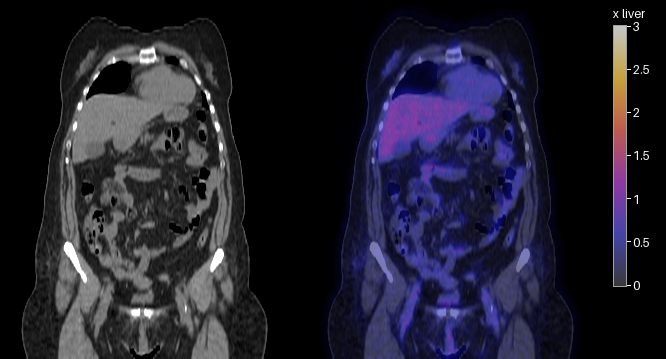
FDG PET/CT, coronal slice; left: CT; right: fused PET/CT.
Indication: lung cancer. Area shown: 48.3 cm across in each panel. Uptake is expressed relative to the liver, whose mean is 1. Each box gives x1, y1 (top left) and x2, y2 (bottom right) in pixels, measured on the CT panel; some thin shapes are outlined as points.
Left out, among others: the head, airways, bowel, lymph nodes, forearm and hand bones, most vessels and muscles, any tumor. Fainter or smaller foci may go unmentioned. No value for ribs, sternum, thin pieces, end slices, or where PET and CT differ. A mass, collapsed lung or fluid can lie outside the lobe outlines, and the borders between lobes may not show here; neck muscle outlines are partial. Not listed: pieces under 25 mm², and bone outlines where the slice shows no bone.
The plane lies in the front part of the trunk.
[{"structure": "urinary bladder", "location": "x1=139 y1=300 x2=145 y2=302 and x1=132 y1=300 x2=135 y2=302 and x1=147 y1=300 x2=150 y2=302"}, {"structure": "gallbladder", "location": "x1=85 y1=140 x2=104 y2=158", "uptake": "mean uptake 0.5 times the liver's"}, {"structure": "liver", "location": "x1=73 y1=94 x2=169 y2=161", "uptake": "here 0.9 times the whole liver's mean"}, {"structure": "right middle lobe", "location": "x1=87 y1=62 x2=130 y2=96", "uptake": "mean uptake 0.2 times the liver's"}, {"structure": "left upper lobe", "location": "x1=203 y1=94 x2=207 y2=105 and x1=168 y1=59 x2=175 y2=61"}, {"structure": "pancreas", "location": "x1=142 y1=131 x2=151 y2=143"}, {"structure": "stomach", "location": "x1=164 y1=106 x2=188 y2=121 and x1=113 y1=131 x2=140 y2=149", "uptake": "mean uptake 0.7 times the liver's"}, {"structure": "myocardium", "location": "x1=171 y1=78 x2=195 y2=102"}, {"structure": "left ventricle", "location": "x1=178 y1=84 x2=192 y2=99", "uptake": "mean uptake 0.5 times the liver's"}, {"structure": "right ventricle", "location": "x1=141 y1=66 x2=177 y2=105", "uptake": "mean uptake 0.6 times the liver's"}, {"structure": "left external iliac or femoral artery", "location": "outline 176,290 181,290 182,296 188,303 190,309 189,314 186,314 183,300 180,299 179,296 177,296"}, {"structure": "right external iliac or femoral artery", "location": "outline 108,284 112,284 112,289 110,289 109,292 106,293 106,296 104,297 101,303 99,317 96,317 98,306 100,305 103,293 105,292"}, {"structure": "left external iliac or femoral vein", "location": "x1=176 y1=297 x2=185 y2=317"}, {"structure": "right external iliac or femoral vein", "location": "x1=100 y1=293 x2=110 y2=317"}, {"structure": "left gluteus minimus", "location": "x1=217 y1=265 x2=220 y2=267"}, {"structure": "right gluteus minimus", "location": "x1=67 y1=259 x2=71 y2=274"}, {"structure": "left iliopsoas", "location": "x1=186 y1=259 x2=211 y2=311", "uptake": "mean uptake 0.2 times the liver's"}, {"structure": "right iliopsoas", "location": "x1=78 y1=262 x2=102 y2=311", "uptake": "mean uptake 0.3 times the liver's"}, {"structure": "left ilium", "location": "x1=211 y1=250 x2=223 y2=271"}, {"structure": "left pubic bone near the pubic tubercle", "location": "x1=144 y1=309 x2=152 y2=317"}, {"structure": "right ilium", "location": "outline 65,243 72,243 72,249 74,250 80,271 83,272 85,280 83,280 80,272 77,271 77,268 73,264 72,259 69,258 65,252", "uptake": "mean uptake 0.4 times the liver's"}, {"structure": "right pubic bone near the pubic tubercle", "location": "x1=131 y1=309 x2=139 y2=317"}, {"structure": "sternum", "location": "x1=139 y1=47 x2=155 y2=65"}, {"structure": "right ribs", "location": "x1=94 y1=75 x2=97 y2=80 and x1=84 y1=87 x2=88 y2=96 and x1=78 y1=103 x2=81 y2=108 and x1=73 y1=122 x2=76 y2=130 and x1=67 y1=140 x2=70 y2=146"}, {"structure": "left ribs", "location": "x1=183 y1=62 x2=186 y2=68 and x1=195 y1=78 x2=199 y2=83 and x1=205 y1=91 x2=209 y2=99 and x1=210 y1=106 x2=213 y2=111 and x1=215 y1=122 x2=218 y2=130 and x1=219 y1=140 x2=222 y2=149 and x1=221 y1=162 x2=224 y2=168"}]